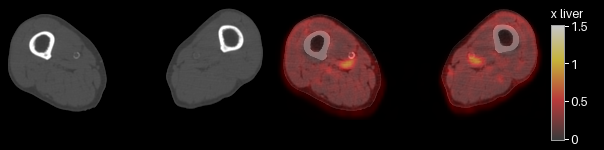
PET/CT with FDG, axial slice (bone window); CT on the left, PET fused with CT on the right.
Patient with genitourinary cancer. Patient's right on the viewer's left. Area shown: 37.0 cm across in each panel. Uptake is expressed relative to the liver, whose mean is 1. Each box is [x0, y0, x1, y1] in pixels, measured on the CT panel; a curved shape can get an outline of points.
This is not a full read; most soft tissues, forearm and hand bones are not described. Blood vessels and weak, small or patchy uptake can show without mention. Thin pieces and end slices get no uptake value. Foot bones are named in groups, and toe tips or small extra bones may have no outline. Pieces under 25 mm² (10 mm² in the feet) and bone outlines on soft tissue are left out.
The slice passes through the thighs.
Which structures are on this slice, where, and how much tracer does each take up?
[{"structure": "left femur", "location": "[218, 24, 243, 52]", "uptake": "mean uptake 0.1 times the liver's"}, {"structure": "right femur", "location": "[28, 30, 54, 60]", "uptake": "mean uptake 0.1 times the liver's"}]